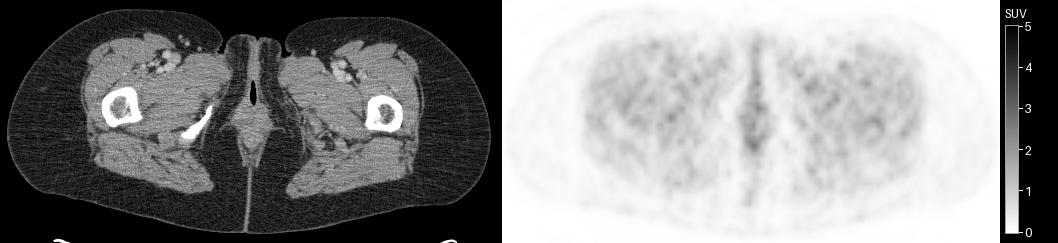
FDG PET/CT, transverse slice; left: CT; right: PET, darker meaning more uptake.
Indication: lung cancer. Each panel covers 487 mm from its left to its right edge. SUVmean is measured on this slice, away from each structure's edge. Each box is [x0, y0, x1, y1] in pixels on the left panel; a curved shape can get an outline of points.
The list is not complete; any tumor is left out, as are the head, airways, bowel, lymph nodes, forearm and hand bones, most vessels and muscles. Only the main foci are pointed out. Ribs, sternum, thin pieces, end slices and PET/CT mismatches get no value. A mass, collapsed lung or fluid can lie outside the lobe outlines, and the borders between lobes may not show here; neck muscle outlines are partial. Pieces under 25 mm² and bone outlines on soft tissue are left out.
Pelvis.
| Structure | Location | Uptake |
|---|---|---|
| left gluteus maximus | [291, 141, 410, 196] | SUVmean 0.7 |
| right gluteus maximus | [95, 133, 208, 189] | SUVmean 0.8 |
| right inferior pubic (ischiopubic) ramus and ischium | outline 211,104 214,105 211,107 210,116 196,137 191,140 180,139 180,133 199,121 | - |
| left femur | [364, 95, 402, 131] | SUVmean 1.1 |
| right femur | [102, 87, 142, 126] | SUVmean 1.2 |